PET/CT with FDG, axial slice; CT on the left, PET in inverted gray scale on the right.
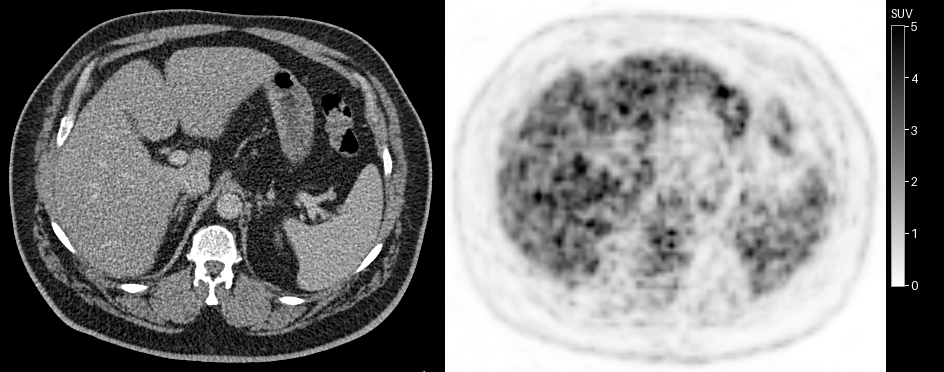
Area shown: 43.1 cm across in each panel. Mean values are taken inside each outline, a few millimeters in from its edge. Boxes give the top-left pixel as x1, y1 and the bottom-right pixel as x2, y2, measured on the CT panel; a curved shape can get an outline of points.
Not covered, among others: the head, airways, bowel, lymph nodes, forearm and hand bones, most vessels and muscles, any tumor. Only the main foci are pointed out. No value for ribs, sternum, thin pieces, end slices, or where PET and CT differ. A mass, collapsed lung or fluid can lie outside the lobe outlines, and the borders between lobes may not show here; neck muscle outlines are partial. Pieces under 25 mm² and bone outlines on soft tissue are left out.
Abdomen.
| Structure | Location | Uptake |
|---|---|---|
| left adrenal | x1=257 y1=194 x2=273 y2=210 | - |
| right adrenal | x1=171 y1=196 x2=192 y2=222 | - |
| liver | x1=54 y1=46 x2=279 y2=276 | mean SUV 2.8 |
| spleen | x1=282 y1=165 x2=383 y2=290 | mean SUV 2.4 |
| stomach with its contents | x1=265 y1=69 x2=315 y2=165 | mean SUV 2.4; within 1 cm of its outline or inside it: peak above the display maximum of SUV 5 |
| aorta | x1=216 y1=193 x2=241 y2=219 | mean SUV 2.4 |
| IVC | x1=179 y1=169 x2=209 y2=195 | mean SUV 2.6 |
| portal or splenic vein | x1=299 y1=193 x2=323 y2=219 and x1=167 y1=149 x2=187 y2=165 | mean SUV 2.1 |
| left paraspinal muscles | x1=219 y1=282 x2=287 y2=327 | mean SUV 0.8 |
| right paraspinal muscles | x1=128 y1=276 x2=204 y2=321 | mean SUV 0.9 |
| vertebrae (parts of two levels) | x1=191 y1=225 x2=235 y2=276 and x1=197 y1=276 x2=230 y2=304 | mean SUV 2.4 away from the focus |
| right ribs | x1=57 y1=117 x2=72 y2=145 and x1=53 y1=223 x2=73 y2=252 and x1=123 y1=285 x2=147 y2=292 | - |
| left ribs | x1=384 y1=149 x2=390 y2=175 and x1=356 y1=245 x2=379 y2=272 and x1=280 y1=297 x2=301 y2=304 | - |
There is a focus of increased uptake in the spine (SUV up to 4.8 here), at x1=209 y1=238 x2=215 y2=243.